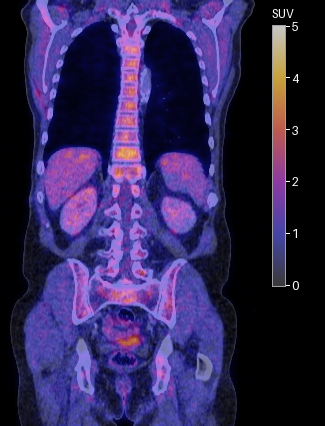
[18F]FDG PET/CT, coronal reformat; PET fused with CT.
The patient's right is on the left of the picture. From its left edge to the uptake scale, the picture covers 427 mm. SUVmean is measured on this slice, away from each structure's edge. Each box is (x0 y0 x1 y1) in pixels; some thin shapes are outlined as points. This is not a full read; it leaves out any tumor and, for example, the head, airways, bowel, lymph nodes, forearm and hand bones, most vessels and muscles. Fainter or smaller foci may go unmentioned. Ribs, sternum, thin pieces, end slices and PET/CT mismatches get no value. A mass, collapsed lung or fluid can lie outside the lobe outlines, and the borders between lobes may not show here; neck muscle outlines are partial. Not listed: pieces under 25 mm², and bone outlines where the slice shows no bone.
The plane lies in the back part of the trunk.
Left kidney, (161 197 195 232), SUVmean 1.7, similar to the liver. Right kidney (60 188 96 234): SUVmean 1.9, similar to the liver. Liver (45 146 96 209): SUVmean 1.9. Left lower lobe, (144 53 209 174), SUVmean 0.3, well below the liver. Right lower lobe (44 73 118 175): SUVmean 0.3, well below the liver. Left upper lobe (145 23 198 74): SUVmean 0.3, well below the liver. The right upper lobe is at (57 23 118 93), SUVmean 0.4, well below the liver. Spleen, (159 152 206 205), SUVmean 1.7, similar to the liver. Aorta (139 68 151 100): SUVmean 1.1, below the liver. Left deep back muscles, (137 0 154 10), SUVmean 1.3. Right deep back muscles, (108 0 127 12), SUVmean 1.2. Left gluteus maximus (186 390 206 423) and (201 321 221 356): SUVmean 0.9. Right gluteus maximus, (25 304 61 421), SUVmean 1.0. Left gluteus medius, (177 266 212 346), SUVmean 1.1. Right gluteus medius (45 261 71 322): SUVmean 1.1. Left psoas at (150 218 155 226). The right psoas is at (102 197 107 205). Left ilium (156 259 185 327): SUVmean 1.7. The left hip bone is at (152 336 171 395), SUVmean 1.4. Right ilium (67 259 91 324): SUVmean 1.7. Right hip bone, (75 340 92 393), SUVmean 1.1. Sacrum (86 274 160 316): SUVmean 1.7. Left femur (196 355 211 380): SUVmean 0.5. Left scapula, outline 222,0 231,1 224,6 221,18 215,28 218,53 218,82 215,95 213,95 212,90 218,78 216,45 213,32 203,23 202,19 211,19 223,7, SUVmean 1.3. Right scapula outline 37,0 47,0 48,16 56,26 61,21 66,21 53,34 48,47 44,68 44,93 42,83 43,66 51,32 38,8: SUVmean 1.6. Vertebrae (parts of 17 levels) (126 4 137 12) and (108 8 129 23) and (134 9 155 25) and (119 24 143 42) and (120 43 140 55) and (121 56 139 70) and (121 71 137 85) and (118 84 137 98) and (117 99 137 113) and (115 114 137 127) and (114 129 138 142) and (112 146 140 160) and (112 163 140 181) and (112 184 118 196) and (131 184 138 196) and (104 203 120 219) and (131 203 141 217) and (98 221 122 245) and (130 221 146 239) and outline 112,240 114,240 117,249 122,251 117,262 115,262 113,254 110,256 102,256 97,252 97,250 107,251 111,247 and (130 240 147 258) and (95 259 117 275) and (131 261 152 279) and (121 280 129 282): SUVmean 2.3. Right ribs: (112 24 118 31) and (71 28 81 37) and (116 39 119 46) and (60 45 66 53) and (56 60 61 67) and (53 75 58 82) and (50 90 55 98) and (48 109 52 119) and (42 133 47 144) and (37 161 43 174) and (108 167 110 172) and (37 191 42 202). Left ribs: (156 11 174 20) and (142 26 149 33) and (186 32 195 40) and (141 41 143 46) and (194 47 201 55) and (199 62 204 68) and (202 77 207 85) and (203 94 209 104) and (205 114 209 123) and (208 137 212 147) and (210 163 213 174) and (142 167 144 177) and (208 191 216 205).